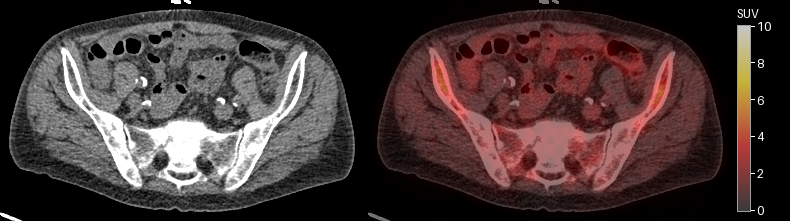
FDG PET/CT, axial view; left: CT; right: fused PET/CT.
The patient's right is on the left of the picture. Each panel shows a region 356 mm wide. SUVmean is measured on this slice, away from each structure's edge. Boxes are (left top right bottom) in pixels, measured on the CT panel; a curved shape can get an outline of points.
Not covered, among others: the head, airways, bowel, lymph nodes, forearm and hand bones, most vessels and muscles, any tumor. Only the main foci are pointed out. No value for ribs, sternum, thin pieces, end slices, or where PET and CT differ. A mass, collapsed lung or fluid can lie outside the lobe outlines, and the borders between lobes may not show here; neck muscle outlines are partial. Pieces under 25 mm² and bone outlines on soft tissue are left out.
Pelvic level.
Anatomy and uptake:
Left iliac artery: (233 95 241 105)
Right iliac artery: (136 77 145 87)
Left iliac vein: (216 105 233 119)
Right iliac vein: (128 92 139 107)
Left deep back muscles: (188 183 215 194)
Right deep back muscles: (148 177 175 193); SUVmean 1.0
Left gluteus maximus: outline 307,146 318,148 312,161 269,184 250,187 257,172; SUVmean 1.0
Right gluteus maximus: outline 46,140 68,143 98,158 121,178 121,182 106,181 81,165 53,156 43,147; SUVmean 0.9
Left gluteus medius: outline 322,71 329,72 335,91 329,127 319,136 297,142 267,161 260,161 277,132 310,105; SUVmean 1.1
Right gluteus medius: outline 40,66 44,66 45,84 56,104 101,138 108,157 100,156 68,137 43,133 36,127 29,111 29,89; SUVmean 1.2
Left gluteus minimus: outline 310,60 318,61 321,73 306,105 282,125 280,120 296,104 302,90 305,65; SUVmean 1.1
Right gluteus minimus: outline 51,55 58,57 65,90 88,120 69,110 54,91 48,77; SUVmean 1.1
Left iliopsoas: outline 293,49 298,54 287,74 278,107 267,116 251,116 248,105 240,99 234,87 234,75 240,69 250,69 259,97 269,100 273,96 277,74; SUVmean 1.2
Right iliopsoas: outline 74,52 81,58 93,87 102,92 113,90 117,65 125,63 135,68 135,87 119,101 115,110 97,107 86,94; SUVmean 1.3
Left ilium: outline 302,52 306,52 306,57 301,90 295,104 270,132 249,176 238,187 228,190 226,177 236,165 243,129 251,121 267,117 279,107 288,74; SUVmean 2.4
Right ilium: outline 62,48 67,49 75,61 82,88 93,104 121,120 125,147 138,169 139,185 131,184 123,177 93,118 69,94; SUVmean 1.9 outside the focus
Sacrum: (125 121 241 190); SUVmean 1.9
A focus of increased uptake lies in the right ilium, at (68 64 79 93); peak SUV 4.9 in this picture.